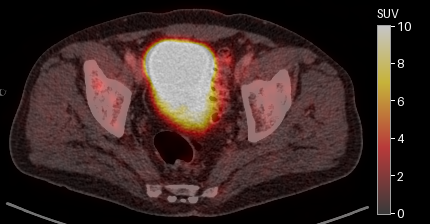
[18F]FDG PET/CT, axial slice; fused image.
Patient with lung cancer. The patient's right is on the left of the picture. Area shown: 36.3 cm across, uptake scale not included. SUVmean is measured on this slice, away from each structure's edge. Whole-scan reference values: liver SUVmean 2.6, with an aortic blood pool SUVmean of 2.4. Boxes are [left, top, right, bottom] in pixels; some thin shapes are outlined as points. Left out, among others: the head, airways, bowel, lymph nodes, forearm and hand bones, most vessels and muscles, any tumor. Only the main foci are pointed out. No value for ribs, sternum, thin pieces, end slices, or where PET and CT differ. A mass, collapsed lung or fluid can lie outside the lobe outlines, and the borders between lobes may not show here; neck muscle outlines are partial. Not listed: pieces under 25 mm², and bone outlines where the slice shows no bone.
Pelvis.
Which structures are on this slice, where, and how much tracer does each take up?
Anatomy and uptake:
Urinary bladder: [150, 40, 208, 109]; peak above SUV 10, the top of the scale
Left external iliac or femoral artery: [242, 54, 252, 65]
Right external iliac or femoral artery: [125, 52, 135, 64]
Left external iliac or femoral vein: [234, 60, 244, 81]
Right external iliac or femoral vein: [133, 62, 144, 84]
Left gluteus maximus: outline 334,136 343,136 343,144 332,164 274,176 238,195 225,193 228,183 242,169 274,154 309,148; SUVmean 0.7
Right gluteus maximus: outline 31,126 56,142 89,149 129,169 141,183 141,195 134,195 115,182 37,161 31,153; SUVmean 0.6
Left gluteus medius: [276, 77, 344, 147]; SUVmean 0.8
Right gluteus medius: [30, 72, 78, 141]; SUVmean 0.8
Left gluteus minimus: outline 305,72 315,75 312,98 295,124 283,135 277,135 293,107; SUVmean 0.7
Right gluteus minimus: outline 65,66 72,69 76,90 98,127 83,122 63,96 60,71; SUVmean 0.8
Left iliopsoas: [247, 48, 300, 78]; SUVmean 1.0
Right iliopsoas: [76, 43, 129, 82]; SUVmean 1.1
Left ilium and acetabulum: [242, 69, 290, 141]; SUVmean 1.4
Right ilium: [83, 60, 130, 136]; SUVmean 1.7
Sacrum: [165, 185, 198, 202] and [147, 185, 161, 196] and [202, 188, 216, 196]; SUVmean 0.7
On PET there is increased uptake at [142, 38, 220, 132], in or next to the urinary bladder (peak above SUV 10, the top of the scale).